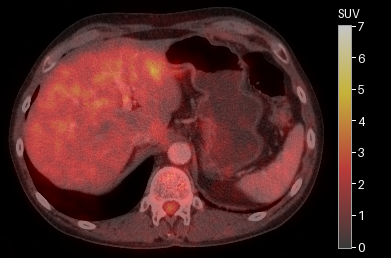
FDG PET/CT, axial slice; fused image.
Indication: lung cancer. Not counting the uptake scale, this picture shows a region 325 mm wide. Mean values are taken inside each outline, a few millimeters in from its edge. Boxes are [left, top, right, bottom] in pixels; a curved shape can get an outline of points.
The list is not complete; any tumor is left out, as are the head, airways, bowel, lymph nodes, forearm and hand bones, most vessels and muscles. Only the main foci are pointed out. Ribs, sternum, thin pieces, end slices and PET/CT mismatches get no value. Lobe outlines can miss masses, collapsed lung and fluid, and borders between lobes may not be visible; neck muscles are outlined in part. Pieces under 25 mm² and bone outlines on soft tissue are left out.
Lower chest and upper abdomen.
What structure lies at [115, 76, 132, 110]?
Portal and splenic vein.
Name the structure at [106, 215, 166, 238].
Right deep back muscles, SUVmean 0.8.
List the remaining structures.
Right ribs: [43, 56, 54, 72] and [23, 98, 29, 112] and [16, 139, 22, 155] and [36, 193, 49, 209] and [140, 198, 149, 210] and [80, 221, 96, 229]
Spleen: [237, 124, 303, 201]; SUVmean 1.7
Inferior vena cava: [132, 131, 151, 144]
Stomach: [166, 34, 263, 177]; SUVmean 0.9
Left ribs: [275, 44, 288, 63] and [298, 87, 305, 103] and [307, 130, 314, 147] and [290, 179, 300, 195] and [193, 197, 202, 207] and [249, 211, 265, 220]
Left deep back muscles: [178, 213, 245, 240]; SUVmean 0.8
Aorta: [167, 142, 189, 163]; SUVmean 1.7
Liver: [26, 38, 182, 192]; SUVmean 2.2
Vertebra: [149, 167, 191, 224]; SUVmean 2.0
Right lower lobe: outline 26,156 32,167 53,187 97,198 116,190 147,159 152,158 152,164 142,195 134,206 112,217 87,220 66,214 41,194 30,175; SUVmean 0.4